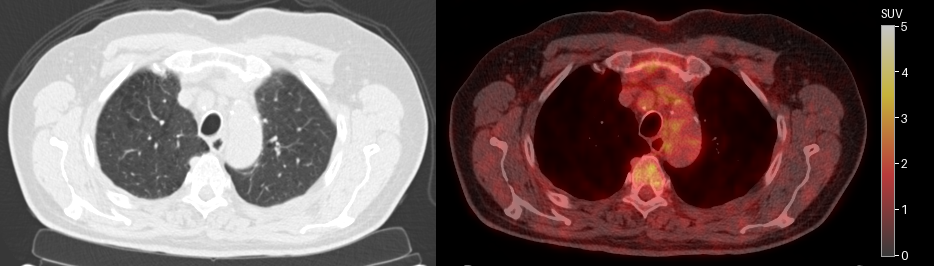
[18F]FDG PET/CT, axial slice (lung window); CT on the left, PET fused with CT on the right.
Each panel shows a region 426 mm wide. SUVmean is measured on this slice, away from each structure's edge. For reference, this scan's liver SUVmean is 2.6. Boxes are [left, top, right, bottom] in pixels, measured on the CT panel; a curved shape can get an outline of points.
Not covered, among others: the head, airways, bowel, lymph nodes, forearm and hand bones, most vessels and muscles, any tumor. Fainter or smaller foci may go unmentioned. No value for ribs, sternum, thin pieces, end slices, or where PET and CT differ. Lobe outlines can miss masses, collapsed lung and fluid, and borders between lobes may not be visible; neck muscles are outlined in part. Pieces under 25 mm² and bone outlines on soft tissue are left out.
Chest.
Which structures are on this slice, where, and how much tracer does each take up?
Outlined structures:
Left upper lobe: [225, 72, 335, 206]; SUVmean about 0.5, well below the liver
Right upper lobe: [96, 69, 209, 198]; SUVmean about 0.4, well below the liver
Aorta: [227, 107, 261, 165]; SUVmean about 1.8, below the liver
Left deep back muscles: [210, 209, 246, 232]; SUVmean about 1.1
Right deep back muscles: [165, 206, 200, 229]; SUVmean about 0.9
Left scapula: outline 371,144 376,144 378,150 370,156 368,178 356,192 348,209 348,215 353,220 345,226 315,226 301,231 305,226 326,223 340,214 366,175 364,148; SUVmean about 1.1
Right scapula: outline 53,137 66,143 63,168 75,193 100,213 110,215 114,210 129,223 88,210 83,210 77,218 65,212 72,201 72,193 62,174 62,150 50,142; SUVmean about 0.8
Sternum: [191, 47, 246, 76]
Vertebra: [182, 156, 227, 215]; SUVmean about 2.3
Right ribs: [99, 67, 130, 100] and [85, 138, 93, 166] and [185, 175, 190, 183] and [108, 193, 130, 208]
Left ribs: [302, 73, 326, 103] and [338, 116, 344, 141] and [325, 155, 340, 185]